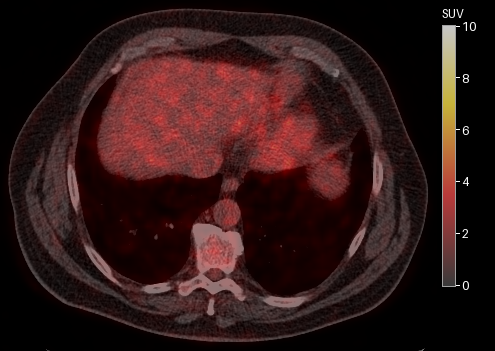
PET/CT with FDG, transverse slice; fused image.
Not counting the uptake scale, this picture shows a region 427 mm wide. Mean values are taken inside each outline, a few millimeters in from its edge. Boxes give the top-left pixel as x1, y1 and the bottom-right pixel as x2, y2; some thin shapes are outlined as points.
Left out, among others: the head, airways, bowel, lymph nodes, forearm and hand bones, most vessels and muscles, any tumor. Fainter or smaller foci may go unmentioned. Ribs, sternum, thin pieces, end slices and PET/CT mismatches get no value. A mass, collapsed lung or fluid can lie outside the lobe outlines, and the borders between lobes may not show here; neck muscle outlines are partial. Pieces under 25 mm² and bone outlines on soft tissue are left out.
Level of the lung bases and upper abdomen.
Structures:
Liver: x1=100 y1=57 x2=270 y2=175; SUVmean 2.3
Left lower lobe: x1=237 y1=162 x2=372 y2=293; SUVmean 0.6, well below the liver
Right lower lobe: x1=76 y1=111 x2=219 y2=282; SUVmean 0.7, well below the liver
Right middle lobe: x1=86 y1=77 x2=113 y2=112
Left upper lobe: x1=353 y1=133 x2=369 y2=165
Myocardium: x1=253 y1=117 x2=316 y2=172; SUVmean 2.9, above the liver
Right ventricle: x1=253 y1=103 x2=286 y2=124
Aorta: x1=213 y1=199 x2=241 y2=227; SUVmean 2.0, similar to the liver
Inferior vena cava: x1=177 y1=151 x2=222 y2=178; SUVmean 1.9, below the liver
Left deep back muscles: x1=217 y1=294 x2=264 y2=321; SUVmean 0.6
Right deep back muscles: x1=154 y1=293 x2=206 y2=313; SUVmean 0.8
Vertebrae (parts of two levels): x1=179 y1=225 x2=244 y2=299 and x1=208 y1=297 x2=213 y2=313; SUVmean 1.9
Right ribs: x1=68 y1=165 x2=78 y2=212 and outline 86,246 89,246 91,250 98,254 99,258 109,268 113,278 121,286 108,278 94,264 88,255 and x1=145 y1=282 x2=170 y2=292
Left ribs: x1=373 y1=156 x2=381 y2=195 and x1=348 y1=230 x2=364 y2=256 and x1=262 y1=296 x2=304 y2=306